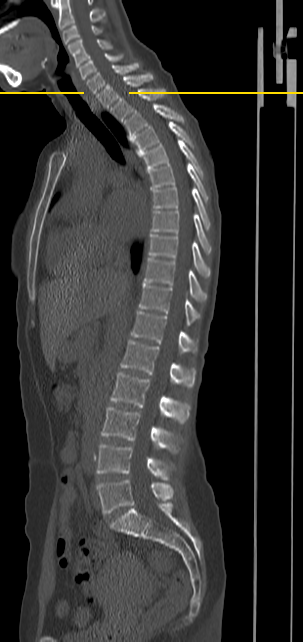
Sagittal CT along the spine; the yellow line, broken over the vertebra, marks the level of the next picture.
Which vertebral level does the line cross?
The slice is at T1.
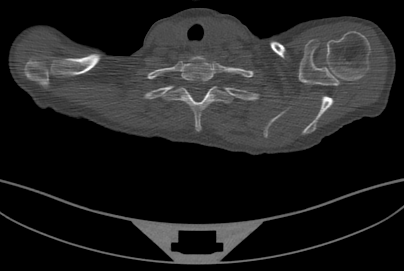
Axial CT, bone window.
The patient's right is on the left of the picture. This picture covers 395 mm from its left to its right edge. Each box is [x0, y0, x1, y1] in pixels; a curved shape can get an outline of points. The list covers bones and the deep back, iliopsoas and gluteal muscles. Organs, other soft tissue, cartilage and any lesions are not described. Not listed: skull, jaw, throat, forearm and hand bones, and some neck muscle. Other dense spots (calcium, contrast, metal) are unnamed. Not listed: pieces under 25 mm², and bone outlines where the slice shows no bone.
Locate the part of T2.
Outline 181,87 195,102 200,102 212,87 224,91 231,101 213,101 205,107 200,115 200,129 196,130 192,108 183,100 164,98 170,91.
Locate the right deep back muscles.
At [164, 102, 192, 127].
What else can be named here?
Left clavicle: [270, 41, 285, 57]
Part of C7: [192, 56, 203, 58]
Left 2nd rib: [221, 87, 260, 100]
Left humerus: [326, 31, 370, 80]
Right 2nd rib: [144, 85, 176, 98]
Left 1st rib: [214, 63, 252, 77]
Right 1st rib: [147, 62, 181, 78]
Right scapula: [25, 51, 51, 88]
Left scapula: [299, 40, 340, 85] and outline 322,95 330,97 333,104 318,119 313,130 303,133 303,130 318,112 and [266, 119, 274, 135]
Right clavicle: [51, 53, 100, 75]
T1 vertebra: [181, 62, 212, 81]
Left deep back muscles: [204, 105, 231, 129]